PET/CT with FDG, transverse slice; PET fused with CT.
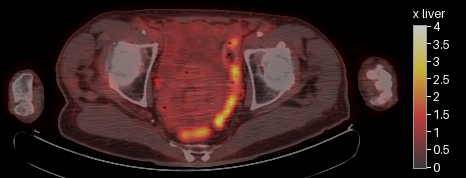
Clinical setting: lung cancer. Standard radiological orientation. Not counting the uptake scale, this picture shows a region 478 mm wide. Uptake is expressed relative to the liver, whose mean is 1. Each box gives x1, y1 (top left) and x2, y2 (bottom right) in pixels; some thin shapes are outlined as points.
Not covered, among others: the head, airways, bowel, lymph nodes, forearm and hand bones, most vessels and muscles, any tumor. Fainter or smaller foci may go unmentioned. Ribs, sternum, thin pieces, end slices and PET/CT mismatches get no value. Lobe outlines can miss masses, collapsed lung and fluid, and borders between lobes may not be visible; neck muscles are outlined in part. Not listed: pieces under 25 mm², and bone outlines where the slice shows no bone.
The slice passes through the pelvis.
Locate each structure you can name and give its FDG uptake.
[{"structure": "left external iliac or femoral artery", "location": "x1=257 y1=27 x2=266 y2=36"}, {"structure": "right external iliac or femoral artery", "location": "x1=138 y1=24 x2=147 y2=33"}, {"structure": "left external iliac or femoral vein", "location": "x1=244 y1=34 x2=256 y2=46"}, {"structure": "right external iliac or femoral vein", "location": "x1=146 y1=30 x2=160 y2=41"}, {"structure": "left gluteus maximus", "location": "outline 330,100 327,109 309,122 264,137 236,151 224,150 240,127 260,116 276,110 306,107", "uptake": "mean uptake 0.3 times the liver's"}, {"structure": "right gluteus maximus", "location": "x1=78 y1=104 x2=173 y2=154", "uptake": "mean uptake 0.3 times the liver's"}, {"structure": "left gluteus medius", "location": "x1=298 y1=55 x2=336 y2=104", "uptake": "mean uptake 0.3 times the liver's"}, {"structure": "right gluteus medius", "location": "x1=61 y1=48 x2=92 y2=99", "uptake": "mean uptake 0.4 times the liver's"}, {"structure": "left gluteus minimus", "location": "outline 311,47 317,55 315,68 302,89 296,95 290,96 289,91 299,77", "uptake": "mean uptake 0.3 times the liver's"}, {"structure": "right gluteus minimus", "location": "outline 88,46 92,48 95,71 114,91 113,94 97,90 85,79 83,58", "uptake": "mean uptake 0.4 times the liver's"}, {"structure": "left iliopsoas", "location": "x1=257 y1=27 x2=300 y2=47", "uptake": "mean uptake 0.3 times the liver's"}, {"structure": "right iliopsoas", "location": "x1=102 y1=20 x2=144 y2=43", "uptake": "mean uptake 0.4 times the liver's"}, {"structure": "left ilium and acetabulum", "location": "x1=244 y1=43 x2=293 y2=109", "uptake": "mean uptake 0.2 times the liver's"}, {"structure": "right ilium and acetabulum", "location": "x1=110 y1=42 x2=157 y2=106", "uptake": "mean uptake 0.3 times the liver's"}, {"structure": "sacrum", "location": "x1=181 y1=145 x2=212 y2=160 and x1=170 y1=143 x2=177 y2=146"}, {"structure": "left femur", "location": "x1=265 y1=58 x2=292 y2=78"}, {"structure": "right femur", "location": "x1=106 y1=54 x2=135 y2=74"}]
Further areas of uptake in the abdomen or pelvis: x1=215 y1=96 x2=235 y2=126, x1=231 y1=66 x2=238 y2=79, x1=194 y1=128 x2=207 y2=135, x1=183 y1=132 x2=191 y2=136 and x1=231 y1=40 x2=235 y2=44; highest among them: peak uptake 3.3 times the liver's mean.